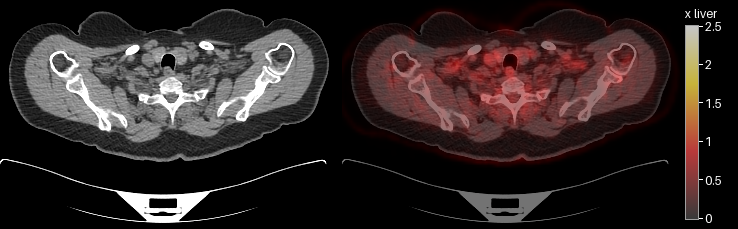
PET/CT with FDG, axial view; left: CT; right: fused PET/CT.
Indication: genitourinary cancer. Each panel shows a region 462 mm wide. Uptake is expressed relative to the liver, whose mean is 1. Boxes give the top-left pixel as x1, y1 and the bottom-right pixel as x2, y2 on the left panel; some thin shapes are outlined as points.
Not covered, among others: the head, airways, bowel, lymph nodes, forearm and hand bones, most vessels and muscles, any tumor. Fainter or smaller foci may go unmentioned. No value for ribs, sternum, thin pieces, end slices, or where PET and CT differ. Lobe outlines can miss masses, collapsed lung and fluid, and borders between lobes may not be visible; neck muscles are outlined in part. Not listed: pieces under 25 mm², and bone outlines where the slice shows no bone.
Level of the thoracic inlet.
Outlined structures:
- Left thyroid lobe: x1=170 y1=48 x2=186 y2=64; mean uptake 0.6 times the liver's
- Right thyroid lobe: x1=153 y1=47 x2=166 y2=63; mean uptake 0.7 times the liver's
- Left deep back muscles: x1=177 y1=103 x2=198 y2=124; mean uptake 0.5 times the liver's
- Right deep back muscles: x1=146 y1=106 x2=167 y2=124; mean uptake 0.5 times the liver's
- Left clavicle: x1=199 y1=42 x2=213 y2=49
- Right clavicle: x1=126 y1=45 x2=138 y2=54
- Left humerus: x1=265 y1=43 x2=293 y2=75; mean uptake 0.4 times the liver's
- Right humerus: x1=49 y1=51 x2=78 y2=81; mean uptake 0.3 times the liver's
- Left scapula: outline 264,66 279,76 279,80 274,83 269,82 265,86 263,93 249,108 247,116 243,120 236,118 237,112 243,105 241,103 227,105 218,116 217,110 223,103 236,96 244,96 253,87 254,80; mean uptake 0.4 times the liver's
- Right scapula: outline 77,74 81,75 91,100 101,109 103,107 123,116 125,125 115,117 109,116 110,128 99,127 96,115 81,96 69,91 66,87 66,83; mean uptake 0.3 times the liver's
- Vertebrae (parts of two levels): x1=159 y1=78 x2=181 y2=90 and outline 160,89 164,91 165,93 161,95 168,103 174,103 179,98 176,93 179,89 185,94 194,95 197,100 182,102 175,111 172,121 169,110 160,102 153,104 145,102 147,97 159,95; mean uptake 0.5 times the liver's
- Right rib: x1=138 y1=94 x2=147 y2=100
- Left rib: x1=195 y1=88 x2=209 y2=98